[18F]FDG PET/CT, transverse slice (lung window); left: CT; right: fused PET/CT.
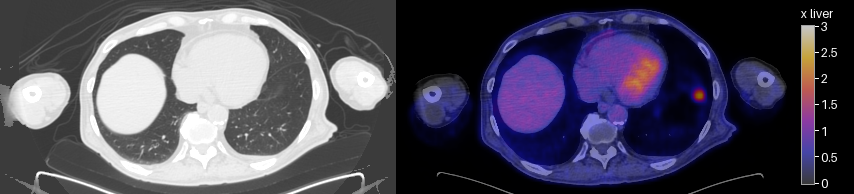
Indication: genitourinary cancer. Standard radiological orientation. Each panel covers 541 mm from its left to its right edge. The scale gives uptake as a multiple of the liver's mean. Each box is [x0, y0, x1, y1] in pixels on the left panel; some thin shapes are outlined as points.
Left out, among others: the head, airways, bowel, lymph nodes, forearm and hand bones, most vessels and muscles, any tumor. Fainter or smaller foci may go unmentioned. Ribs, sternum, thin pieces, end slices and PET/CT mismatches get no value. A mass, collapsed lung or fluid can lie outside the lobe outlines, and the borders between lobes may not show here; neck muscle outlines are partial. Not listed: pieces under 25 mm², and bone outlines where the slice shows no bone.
Lower chest and upper abdomen.
Liver [99, 56, 162, 129]: mean uptake on this slice 0.9 times the whole liver's mean. Lower lobe of the left lung [224, 64, 310, 156]: about 0.2 x liver outside the focus. The lower lobe of the right lung is at outline 99,69 107,70 102,76 96,95 96,106 103,121 114,130 130,132 147,125 161,105 164,96 163,77 170,78 175,89 175,96 179,100 185,104 195,104 195,110 186,112 180,121 177,147 168,159 150,165 134,163 119,155 106,142 97,125 92,95, about 0.4 x liver. Middle lobe of the right lung [99, 29, 185, 77]: about 0.2 x liver. Upper lobe of the left lung [249, 26, 305, 77]: about 0.1 x liver. Heart muscle, outline 251,41 262,48 267,58 263,78 254,94 246,102 229,104 219,97 213,82 229,55, about 0.9 x liver. The right atrium is at [173, 64, 206, 96], about 0.8 x liver. Left ventricle, [221, 48, 262, 96], about 1.6 x liver. The right ventricle is at [188, 34, 250, 83], about 0.8 x liver. The aorta is at [208, 106, 227, 123], about 0.8 x liver. IVC at [180, 94, 198, 103]. The left paraspinal muscles are at [208, 159, 244, 175], about 0.4 x liver. The right paraspinal muscles are at [165, 159, 202, 176], about 0.4 x liver. The left humerus is at [357, 72, 373, 86], about 0.4 x liver. Right humerus, [23, 86, 41, 102], about 0.4 x liver. The vertebrae (parts of two levels) are at [187, 119, 204, 128] and [208, 147, 215, 151] and [191, 149, 196, 152] and [191, 151, 215, 167]. Right ribs: [103, 40, 116, 51] and [88, 77, 94, 92] and [91, 116, 99, 135] and [173, 143, 188, 161] and outline 120,161 139,166 143,170 150,172 147,174 142,174 129,170. Left ribs at [298, 42, 309, 58] and [312, 81, 318, 98] and [298, 120, 309, 141] and [217, 142, 225, 152] and [251, 159, 275, 169].
Focal uptake in the lower lobe of the left lung, at [294, 90, 303, 100]: up to 2.4 x liver.